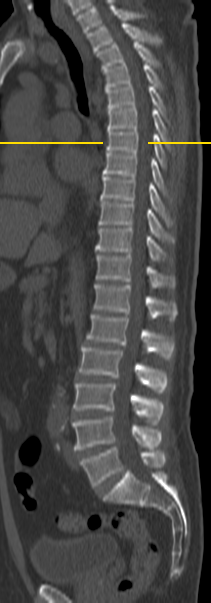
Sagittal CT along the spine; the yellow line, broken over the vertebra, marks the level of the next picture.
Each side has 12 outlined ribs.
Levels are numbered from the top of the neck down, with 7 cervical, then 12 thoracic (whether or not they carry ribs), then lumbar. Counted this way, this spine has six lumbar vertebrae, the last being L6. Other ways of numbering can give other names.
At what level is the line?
The slice is at T7.
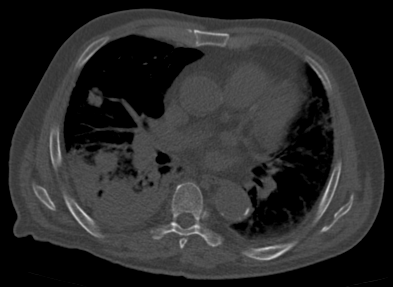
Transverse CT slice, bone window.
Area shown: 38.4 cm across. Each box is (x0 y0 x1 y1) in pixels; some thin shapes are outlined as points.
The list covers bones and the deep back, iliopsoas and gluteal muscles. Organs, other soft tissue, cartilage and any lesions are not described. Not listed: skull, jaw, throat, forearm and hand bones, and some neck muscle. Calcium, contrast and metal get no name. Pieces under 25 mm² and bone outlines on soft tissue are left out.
On this slice:
- Part of T6: (180 237 187 247)
- T7 vertebra: outline 188,182 198,186 201,193 198,222 216,234 219,244 208,244 198,233 180,235 168,232 161,238 151,235 153,229 173,221 171,205 174,193 177,186
- Left 5th rib: (307 57 330 93)
- Left 6th rib: outline 337,163 339,163 338,181 332,198 313,224
- Left 7th rib: (242 243 293 259) and (203 213 209 222)
- Right 5th rib: (74 37 107 68)
- Right 6th rib: (49 128 61 170)
- Right 7th rib: outline 65,196 72,199 82,212 93,220 98,226 96,228 98,232 104,236 102,238 89,233 77,221 66,204
- Sternum: (193 30 229 45)
- Left scapula: (322 197 352 231)
- Right scapula: (33 185 54 209)
- Left deep back muscles: (186 237 230 264)
- Right deep back muscles: (133 234 176 255)